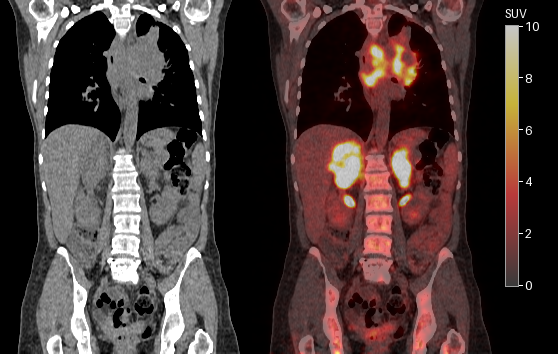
PET/CT with FDG, coronal reformat; left: CT; right: fused PET/CT.
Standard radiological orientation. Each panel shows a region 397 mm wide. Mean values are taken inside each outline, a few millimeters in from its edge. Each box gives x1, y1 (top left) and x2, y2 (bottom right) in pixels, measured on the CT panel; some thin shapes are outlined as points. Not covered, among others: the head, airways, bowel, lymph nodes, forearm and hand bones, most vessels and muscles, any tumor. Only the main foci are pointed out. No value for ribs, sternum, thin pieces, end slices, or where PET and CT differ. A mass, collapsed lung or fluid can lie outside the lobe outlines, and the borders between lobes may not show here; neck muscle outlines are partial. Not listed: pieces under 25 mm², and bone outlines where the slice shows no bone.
The plane lies in the middle of the trunk.
Left adrenal at x1=140 y1=159 x2=143 y2=171. Left kidney, x1=149 y1=184 x2=179 y2=224, mean SUV 2.1, above the liver. Right kidney at x1=73 y1=187 x2=98 y2=224. Liver: x1=43 y1=124 x2=104 y2=242. Lower lobe of the left lung, x1=136 y1=77 x2=201 y2=138, mean SUV 0.5, well below the liver. The lower lobe of the right lung is at x1=45 y1=64 x2=118 y2=139, mean SUV 0.5, well below the liver. Upper lobe of the left lung, outline 141,15 150,15 154,21 164,24 178,36 186,49 192,78 190,76 182,76 170,81 163,80 160,83 165,76 166,62 165,54 158,48 159,28 157,25 153,27 151,25 145,35 137,35 136,22, mean SUV 0.6, well below the liver. Upper lobe of the right lung, x1=51 y1=13 x2=114 y2=74, mean SUV 0.4, well below the liver. The pancreas is at x1=157 y1=148 x2=167 y2=164. The spleen is at x1=191 y1=142 x2=204 y2=181, mean SUV 2.1, above the liver. The stomach with its contents is at x1=141 y1=127 x2=173 y2=145, mean SUV 2.0; in or next to it: SUV up to 9.8 here. Aorta, x1=123 y1=43 x2=154 y2=74 and x1=123 y1=96 x2=137 y2=147, mean SUV 1.4, similar to the liver. Left iliac or femoral vein x1=140 y1=270 x2=154 y2=287: mean SUV 1.0, below the liver. Right gluteus maximus: x1=38 y1=309 x2=42 y2=327. Left gluteus medius x1=183 y1=258 x2=214 y2=329: mean SUV 0.7. Right gluteus medius, x1=41 y1=255 x2=68 y2=332, mean SUV 0.7. Left gluteus minimus x1=180 y1=290 x2=195 y2=327: mean SUV 0.7. Right gluteus minimus: x1=68 y1=294 x2=72 y2=308. The left psoas muscle is at outline 142,195 145,216 157,257 157,265 149,263 144,252 143,229 141,226 142,208 140,203, mean SUV 0.7. Left iliopsoas muscle outline 179,262 182,262 181,267 172,286 166,291 161,291 158,287 161,279 164,279 166,275 172,272: mean SUV 0.8. The right psoas muscle is at x1=97 y1=193 x2=110 y2=259, mean SUV 1.0. The right iliacus muscle is at x1=71 y1=257 x2=89 y2=286, mean SUV 0.8. The left pelvic bone is at outline 191,247 195,247 199,256 190,260 178,283 178,310 183,324 182,331 173,343 173,353 160,353 161,330 163,329 166,314 165,294 177,282, mean SUV 2.9. Right pelvic bone, outline 58,247 66,249 75,278 86,290 86,299 82,305 82,316 89,332 90,353 79,353 78,341 71,329 71,318 74,312 73,273 65,258 57,252, mean SUV 3.0. Left clavicle: x1=158 y1=4 x2=164 y2=10. Right clavicle at x1=71 y1=6 x2=78 y2=12. Left femur, x1=188 y1=330 x2=212 y2=353, mean SUV 1.9. The right femur is at x1=46 y1=335 x2=62 y2=353, mean SUV 1.4. The left humerus is at x1=184 y1=0 x2=210 y2=21, mean SUV 1.0. Right humerus, x1=29 y1=0 x2=53 y2=21, mean SUV 0.9. Left scapula: x1=173 y1=2 x2=178 y2=8. Right scapula x1=37 y1=11 x2=57 y2=40 and x1=60 y1=7 x2=67 y2=18 and x1=32 y1=81 x2=36 y2=102: mean SUV 1.4. Vertebrae (parts of 11 levels), x1=104 y1=0 x2=112 y2=3 and x1=99 y1=4 x2=129 y2=18 and x1=114 y1=19 x2=129 y2=31 and x1=119 y1=32 x2=124 y2=36 and x1=119 y1=150 x2=124 y2=151 and x1=113 y1=155 x2=134 y2=169 and x1=112 y1=172 x2=138 y2=190 and x1=112 y1=195 x2=139 y2=211 and x1=114 y1=215 x2=139 y2=233 and x1=111 y1=234 x2=138 y2=256 and x1=107 y1=258 x2=112 y2=263 and x1=111 y1=258 x2=139 y2=282, mean SUV 3.0 outside the foci. The right ribs are at x1=90 y1=6 x2=100 y2=10 and x1=110 y1=17 x2=111 y2=21 and x1=66 y1=22 x2=72 y2=29 and x1=54 y1=41 x2=57 y2=46 and x1=49 y1=58 x2=52 y2=66 and x1=46 y1=77 x2=49 y2=85 and x1=45 y1=92 x2=48 y2=98 and x1=44 y1=107 x2=46 y2=115 and x1=41 y1=129 x2=44 y2=136 and x1=38 y1=154 x2=42 y2=162 and x1=43 y1=182 x2=45 y2=190. Left ribs at x1=146 y1=9 x2=159 y2=16 and x1=173 y1=26 x2=178 y2=33 and x1=185 y1=45 x2=190 y2=50 and x1=189 y1=60 x2=192 y2=68 and x1=194 y1=79 x2=197 y2=87 and x1=197 y1=96 x2=200 y2=102 and x1=199 y1=111 x2=203 y2=119 and x1=202 y1=129 x2=204 y2=138 and x1=205 y1=152 x2=209 y2=160 and x1=205 y1=180 x2=207 y2=188.
Increased uptake in or close to the left kidney lies at x1=146 y1=193 x2=159 y2=207; peak above the display maximum of SUV 10. Increased uptake in or close to the right kidney lies at x1=90 y1=195 x2=103 y2=207; peak above the display maximum of SUV 10.
An area of increased uptake lies in the chest, left of the midline, next to the aorta and the upper lobe of the left lung, covering x1=107 y1=41 x2=166 y2=89; peak above the display maximum of SUV 10. Focal uptake in the spine, at x1=118 y1=197 x2=134 y2=207: SUV up to 5.0 here. There is a focus of increased uptake over the spine (SUV up to 4.7 here), at x1=116 y1=176 x2=129 y2=184. A focus of increased uptake lies in the spine, at x1=122 y1=204 x2=128 y2=207; SUV up to 4.6 here. There is a focus of increased uptake in the chest, left of the midline, next to the aorta (SUV up to 3.0 here), at x1=147 y1=36 x2=152 y2=42.
There is increased uptake at x1=75 y1=140 x2=114 y2=188, x1=138 y1=146 x2=159 y2=188 and x1=118 y1=330 x2=124 y2=336 (brightest of these: peak above the display maximum of SUV 10).